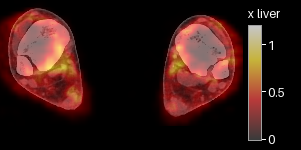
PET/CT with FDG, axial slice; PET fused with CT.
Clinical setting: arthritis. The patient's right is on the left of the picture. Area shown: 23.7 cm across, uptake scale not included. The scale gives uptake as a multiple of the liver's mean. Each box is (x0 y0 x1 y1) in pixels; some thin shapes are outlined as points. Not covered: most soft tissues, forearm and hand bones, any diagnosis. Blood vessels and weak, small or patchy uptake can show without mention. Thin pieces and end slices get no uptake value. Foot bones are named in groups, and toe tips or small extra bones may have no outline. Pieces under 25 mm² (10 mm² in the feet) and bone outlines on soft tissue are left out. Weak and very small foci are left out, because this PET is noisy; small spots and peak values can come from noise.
Ankle or foot level.
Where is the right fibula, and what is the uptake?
At (16 54 35 75); mean uptake 0.4 times the liver's.
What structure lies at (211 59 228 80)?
Left fibula, mean uptake 0.4 times the liver's.
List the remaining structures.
Left tibia: (175 24 225 76); mean uptake 0.2 times the liver's
Right tibia: (17 19 70 70); mean uptake 0.2 times the liver's